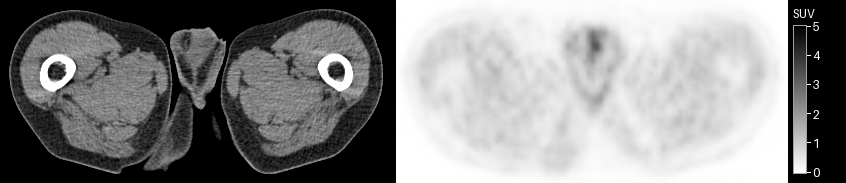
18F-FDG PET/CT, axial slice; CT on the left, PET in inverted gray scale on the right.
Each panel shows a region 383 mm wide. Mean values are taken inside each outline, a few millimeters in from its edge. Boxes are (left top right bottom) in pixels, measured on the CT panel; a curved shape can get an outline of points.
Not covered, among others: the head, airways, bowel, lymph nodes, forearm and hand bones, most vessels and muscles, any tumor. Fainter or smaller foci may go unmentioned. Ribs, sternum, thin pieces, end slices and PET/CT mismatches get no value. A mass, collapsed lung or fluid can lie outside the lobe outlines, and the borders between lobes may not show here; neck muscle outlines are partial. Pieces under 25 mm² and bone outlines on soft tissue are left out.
Upper thighs.
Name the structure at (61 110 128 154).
Right gluteus maximus, SUVmean about 0.7.
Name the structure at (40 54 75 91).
Right femur, SUVmean about 0.4.
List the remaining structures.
Left femur: (318 53 352 90); SUVmean about 0.4
Left gluteus maximus: (290 104 335 146); SUVmean about 0.8